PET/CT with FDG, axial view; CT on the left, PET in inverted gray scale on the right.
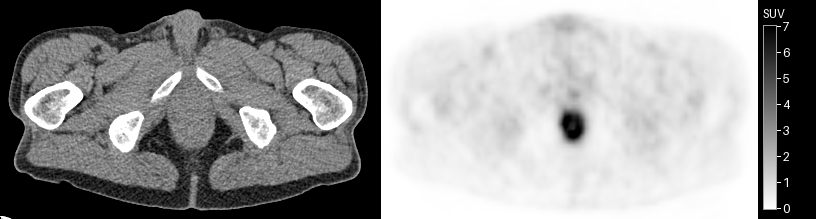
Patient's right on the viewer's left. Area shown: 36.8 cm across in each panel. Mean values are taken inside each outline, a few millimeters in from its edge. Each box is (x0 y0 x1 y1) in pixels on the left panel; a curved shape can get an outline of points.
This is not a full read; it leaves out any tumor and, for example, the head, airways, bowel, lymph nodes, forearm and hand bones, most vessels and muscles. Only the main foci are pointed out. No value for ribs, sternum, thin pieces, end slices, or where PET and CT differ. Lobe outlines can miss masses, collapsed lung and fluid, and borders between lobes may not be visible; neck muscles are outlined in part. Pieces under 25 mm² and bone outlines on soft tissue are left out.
The slice passes through the pelvis.
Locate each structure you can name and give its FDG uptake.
[{"structure": "left gluteus maximus", "location": "(213 135 347 190)", "uptake": "SUVmean about 0.6"}, {"structure": "right gluteus maximus", "location": "(31 135 175 188)", "uptake": "SUVmean about 0.5"}, {"structure": "left iliopsoas", "location": "(286 57 309 77)", "uptake": "SUVmean about 0.8"}, {"structure": "right iliopsoas", "location": "(71 64 90 82)", "uptake": "SUVmean about 0.9"}, {"structure": "left ischium", "location": "(239 106 275 147)", "uptake": "SUVmean about 1.3"}, {"structure": "left inferior pubic (ischiopubic) ramus", "location": "(196 64 222 93)"}, {"structure": "right ischium", "location": "(109 111 142 151)", "uptake": "SUVmean about 1.3"}, {"structure": "right pubic bone", "location": "outline 179,71 181,74 172,90 161,99 153,100 153,95 157,89 171,75"}, {"structure": "left femur", "location": "(292 78 351 129)", "uptake": "SUVmean about 0.8"}, {"structure": "right femur", "location": "(24 81 82 129)", "uptake": "SUVmean about 0.8"}]
Further areas of uptake in the abdomen or pelvis: (179 111 203 141); peak over SUV 7, where the scale ends.